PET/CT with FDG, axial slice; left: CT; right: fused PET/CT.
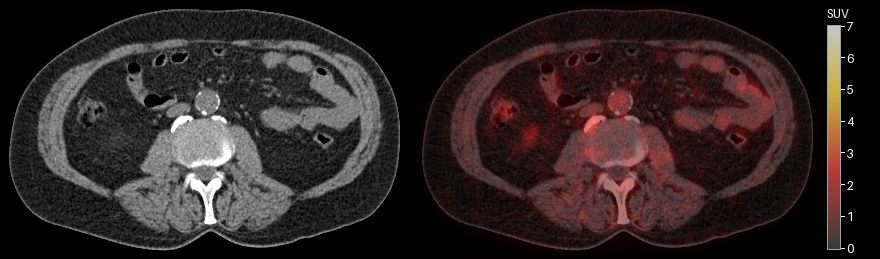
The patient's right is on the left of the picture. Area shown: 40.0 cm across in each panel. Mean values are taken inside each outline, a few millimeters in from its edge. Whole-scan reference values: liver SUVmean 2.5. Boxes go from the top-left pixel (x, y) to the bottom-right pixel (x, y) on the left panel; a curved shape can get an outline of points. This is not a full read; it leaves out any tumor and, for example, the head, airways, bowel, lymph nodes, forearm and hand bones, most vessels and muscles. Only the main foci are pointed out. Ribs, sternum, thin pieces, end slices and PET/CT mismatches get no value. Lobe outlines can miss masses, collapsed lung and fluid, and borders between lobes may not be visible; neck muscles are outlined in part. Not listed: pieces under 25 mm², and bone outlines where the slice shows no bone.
The slice passes through the abdomen.
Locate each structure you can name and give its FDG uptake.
[{"structure": "aorta", "location": "(194, 90) to (220, 113)", "uptake": "SUVmean 1.6, below the liver"}, {"structure": "inferior vena cava", "location": "(167, 104) to (189, 117)"}, {"structure": "left deep back muscles", "location": "(216, 182) to (283, 227)", "uptake": "SUVmean 0.7"}, {"structure": "right deep back muscles", "location": "(128, 188) to (201, 229)", "uptake": "SUVmean 0.8"}, {"structure": "left psoas", "location": "(233, 128) to (260, 172)", "uptake": "SUVmean 1.2"}, {"structure": "right psoas", "location": "(144, 131) to (170, 177)", "uptake": "SUVmean 0.8"}, {"structure": "vertebrae (parts of two levels)", "location": "(171, 116) to (190, 129) and (213, 116) to (224, 121) and (194, 151) to (229, 164) and (218, 171) to (223, 178) and (182, 173) to (192, 189) and outline (218, 178) (220, 187) (213, 191) (210, 201) (215, 221) (205, 223) (205, 202) (201, 193) (190, 186) (191, 179) (200, 181) (206, 187)", "uptake": "SUVmean 1.3"}]